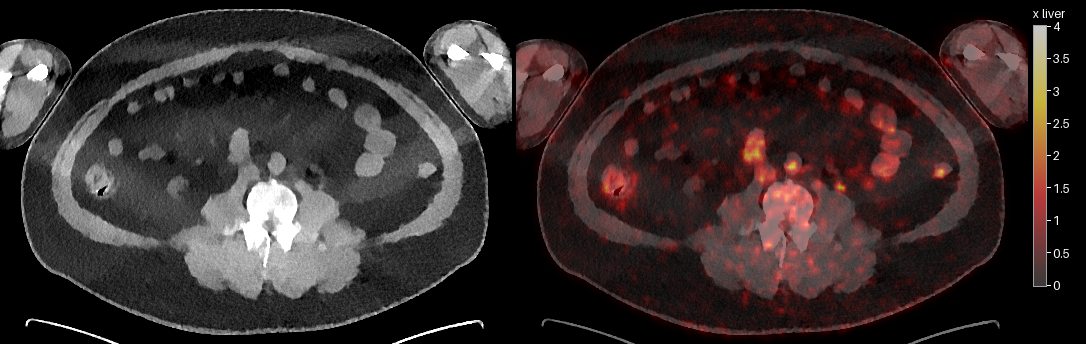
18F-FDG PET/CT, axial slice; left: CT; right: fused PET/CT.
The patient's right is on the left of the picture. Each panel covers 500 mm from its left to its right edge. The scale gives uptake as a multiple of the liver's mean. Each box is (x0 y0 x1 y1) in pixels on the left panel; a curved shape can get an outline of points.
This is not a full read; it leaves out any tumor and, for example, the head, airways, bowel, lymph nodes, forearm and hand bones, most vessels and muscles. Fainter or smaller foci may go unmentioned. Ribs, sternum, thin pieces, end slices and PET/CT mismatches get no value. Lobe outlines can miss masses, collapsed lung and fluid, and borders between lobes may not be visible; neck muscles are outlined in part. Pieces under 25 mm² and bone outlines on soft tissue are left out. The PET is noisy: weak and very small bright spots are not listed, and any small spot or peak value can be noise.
The slice passes through the abdomen.
Aorta: (269 153 286 174). Inferior vena cava, (239 164 258 180), mean uptake 1.4 times the liver's. Left deep back muscles (272 239 354 293): mean uptake 0.3 times the liver's. Right deep back muscles, (189 237 260 292), mean uptake 0.3 times the liver's. The left psoas is at (297 183 334 227), mean uptake 0.4 times the liver's. The right psoas is at (204 188 243 227), mean uptake 0.4 times the liver's. The vertebrae (parts of two levels) are at outline 273,181 286,187 294,196 295,210 291,221 298,232 287,249 282,234 278,232 282,222 277,217 258,221 269,234 268,263 264,269 267,238 263,233 256,232 249,244 240,229 228,235 224,235 222,230 246,224 250,218 249,196 253,188 and (256 234 261 243), mean uptake 1.0 times the liver's.